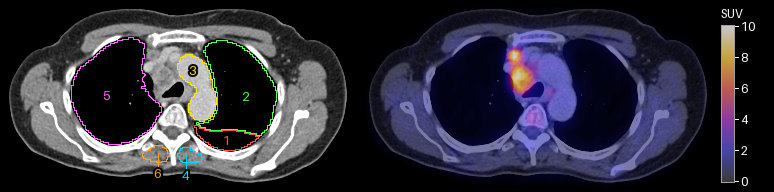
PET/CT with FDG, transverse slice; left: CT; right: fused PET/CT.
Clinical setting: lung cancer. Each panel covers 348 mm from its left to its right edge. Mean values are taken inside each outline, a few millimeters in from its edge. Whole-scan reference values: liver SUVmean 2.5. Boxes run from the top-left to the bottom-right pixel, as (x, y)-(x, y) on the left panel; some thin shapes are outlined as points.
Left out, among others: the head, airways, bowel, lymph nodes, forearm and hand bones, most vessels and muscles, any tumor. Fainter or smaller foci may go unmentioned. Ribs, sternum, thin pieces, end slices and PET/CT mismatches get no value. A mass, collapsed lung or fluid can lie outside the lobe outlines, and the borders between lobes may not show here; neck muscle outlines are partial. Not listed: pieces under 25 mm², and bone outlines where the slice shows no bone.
Thoracic level.
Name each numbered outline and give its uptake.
1: left lower lobe, SUVmean 0.5, well below the liver
2: left upper lobe, SUVmean 0.4, well below the liver
3: aorta, SUVmean 2.0, below the liver
4: left deep back muscles, SUVmean 0.8
5: right upper lobe, SUVmean 0.5, well below the liver
6: right deep back muscles, SUVmean 1.0
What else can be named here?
Left scapula: outline (297, 110) (306, 110) (308, 115) (295, 123) (293, 135) (277, 156) (275, 165) (252, 174) (251, 170) (254, 166) (269, 160) (289, 138) (294, 113)
Right scapula: outline (43, 102) (51, 103) (57, 123) (63, 132) (78, 144) (87, 155) (96, 160) (91, 161) (83, 158) (80, 149) (59, 131) (53, 116) (41, 108) (40, 105)
Sternum: (153, 30)-(203, 45)
Vertebrae (parts of two levels): (160, 103)-(187, 127) and outline (154, 134) (167, 137) (170, 140) (178, 140) (189, 136) (189, 139) (176, 148) (175, 164) (171, 162) (170, 150) (164, 142) (154, 138) and (179, 134)-(186, 138) and (143, 143)-(152, 150); SUVmean 3.0
Right ribs: (93, 37)-(118, 55) and (66, 68)-(75, 82) and (63, 91)-(70, 113) and outline (156, 125) (154, 133) (140, 147) (118, 152) (96, 149) (77, 130) (81, 128) (97, 142) (116, 147) (134, 142)
Left ribs: (243, 41)-(267, 67) and (277, 82)-(283, 104) and (268, 113)-(279, 135) and outline (189, 131) (207, 146) (219, 151) (232, 153) (256, 147) (241, 158) (222, 158) (200, 150)
A focus of increased uptake lies in the chest, near the midline, next to the right upper lobe, at (146, 47)-(175, 95); peak above SUV 10, the top of the scale.